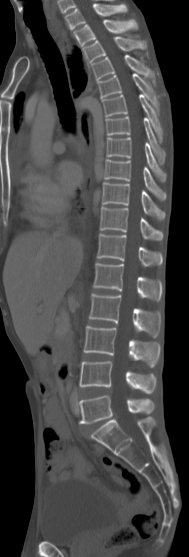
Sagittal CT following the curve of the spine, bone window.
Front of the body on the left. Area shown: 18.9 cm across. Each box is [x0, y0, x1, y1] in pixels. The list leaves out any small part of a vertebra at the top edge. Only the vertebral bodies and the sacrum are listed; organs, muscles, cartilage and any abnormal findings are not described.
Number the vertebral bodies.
The vertebral bodies shown are:
- C7: [59, 0, 72, 9] (cut by the top edge)
- T1: [66, 10, 83, 26]
- T2: [76, 26, 93, 43]
- T3: [84, 43, 102, 59]
- T4: [93, 60, 111, 77]
- T5: [99, 77, 120, 95]
- T6: [103, 98, 126, 115]
- T7: [106, 119, 130, 134]
- T8: [106, 138, 131, 157]
- T9: [105, 161, 130, 179]
- T10: [102, 183, 129, 203]
- T11: [100, 209, 127, 230]
- T12: [97, 236, 125, 257]
- L1: [94, 264, 122, 289]
- L2: [90, 296, 119, 320]
- L3: [84, 327, 115, 353]
- L4: [80, 362, 111, 386]
- L5: [81, 396, 111, 422]
- Sacrum and coccyx: [92, 419, 177, 544]